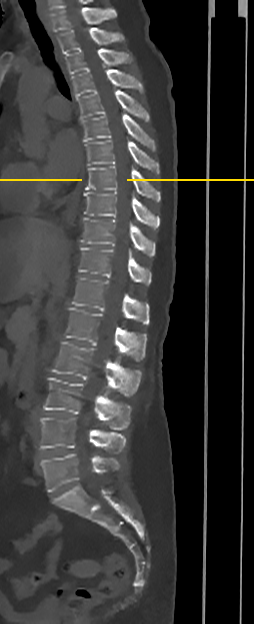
The yellow line on this side view shows where the following axial slice lies.
Level: T8.
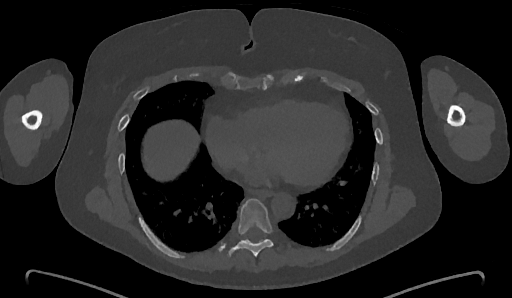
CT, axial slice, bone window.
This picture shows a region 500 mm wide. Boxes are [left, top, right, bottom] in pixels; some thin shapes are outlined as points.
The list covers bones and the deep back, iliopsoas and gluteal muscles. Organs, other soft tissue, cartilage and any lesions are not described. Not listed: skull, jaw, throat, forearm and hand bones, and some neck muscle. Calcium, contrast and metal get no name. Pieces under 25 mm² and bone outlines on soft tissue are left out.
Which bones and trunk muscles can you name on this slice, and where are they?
The T8 vertebra is at [238, 199, 271, 234] and [228, 239, 273, 255]. Left 4th rib at [326, 79, 350, 92]. Left 5th rib at [366, 102, 377, 115]. The left 6th rib is at [375, 128, 382, 144]. Left 7th rib at [372, 162, 377, 184]. Left 8th rib: [326, 216, 360, 251]. Right 5th rib at [134, 87, 148, 100]. Right 6th rib: [118, 115, 128, 130]. Right 7th rib at [118, 153, 123, 174]. The right 8th rib is at outline 138,218 142,219 158,241 170,248 172,252 176,252 183,257 172,257 158,249 154,242 147,237 and [219, 243, 226, 252]. The sternum is at [235, 77, 264, 88]. The left humerus is at [447, 104, 466, 126]. Right humerus at [20, 109, 42, 129]. Left deep back muscles: [260, 250, 310, 269]. Right deep back muscles at [208, 250, 251, 269].